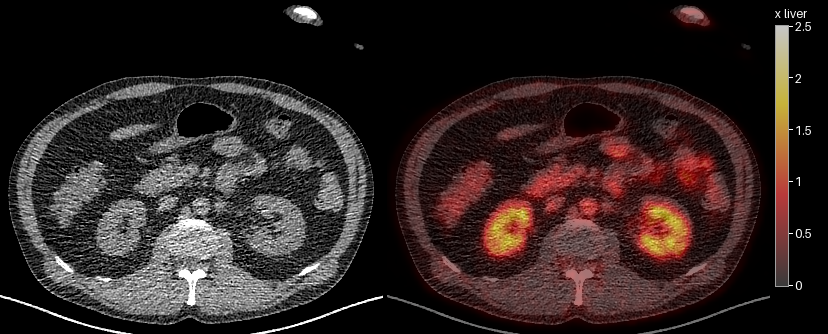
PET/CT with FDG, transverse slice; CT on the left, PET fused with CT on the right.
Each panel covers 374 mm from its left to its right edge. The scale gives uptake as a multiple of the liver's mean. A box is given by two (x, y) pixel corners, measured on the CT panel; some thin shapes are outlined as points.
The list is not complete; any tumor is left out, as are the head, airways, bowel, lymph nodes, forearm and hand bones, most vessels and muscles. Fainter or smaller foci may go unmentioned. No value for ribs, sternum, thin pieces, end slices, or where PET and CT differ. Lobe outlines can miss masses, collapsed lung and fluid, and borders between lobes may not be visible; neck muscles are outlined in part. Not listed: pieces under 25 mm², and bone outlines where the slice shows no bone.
Abdominal level.
Left kidney (243, 195)-(305, 255): about 1.3 x liver. The right kidney is at (95, 199)-(144, 255), about 1.4 x liver. Liver at (109, 123)-(161, 140). Pancreas, (149, 155)-(190, 189), about 0.7 x liver. Stomach with its contents (148, 101)-(239, 154): about 0.1 x liver. The aorta is at (192, 196)-(210, 214), about 0.9 x liver. The IVC is at (158, 195)-(176, 209). Left paraspinal muscles, (197, 274)-(273, 312), about 0.2 x liver. Right paraspinal muscles, (100, 274)-(186, 312), about 0.2 x liver. The left psoas muscle is at (217, 230)-(230, 263), about 0.2 x liver. Right psoas muscle, (151, 233)-(167, 264), about 0.2 x liver. Vertebrae (parts of two levels) at (182, 219)-(207, 226) and outline (182, 270) (187, 270) (190, 273) (201, 270) (204, 273) (203, 277) (199, 277) (195, 281) (193, 304) (188, 304) (190, 284) (186, 278) (180, 277) (179, 271). The right rib is at (56, 256)-(72, 270). Left rib: (299, 264)-(318, 275).